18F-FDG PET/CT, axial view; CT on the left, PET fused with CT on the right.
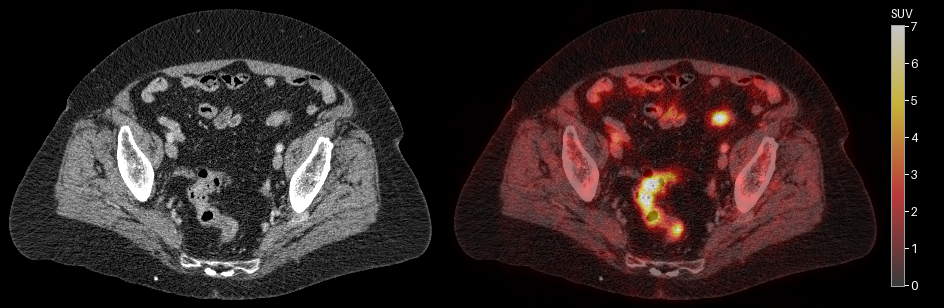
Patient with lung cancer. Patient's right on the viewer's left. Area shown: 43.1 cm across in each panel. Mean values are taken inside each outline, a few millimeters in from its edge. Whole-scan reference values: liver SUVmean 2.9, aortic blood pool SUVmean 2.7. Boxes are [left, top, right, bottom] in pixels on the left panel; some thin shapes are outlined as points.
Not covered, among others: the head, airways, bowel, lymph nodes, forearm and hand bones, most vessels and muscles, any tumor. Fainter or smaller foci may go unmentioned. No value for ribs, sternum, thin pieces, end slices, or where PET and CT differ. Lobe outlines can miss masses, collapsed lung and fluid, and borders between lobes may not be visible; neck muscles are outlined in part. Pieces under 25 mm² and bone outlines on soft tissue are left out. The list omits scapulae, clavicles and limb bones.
Pelvis.
Left iliac artery: [276, 142, 283, 152]. The right iliac artery is at [167, 131, 172, 141]. The left iliac vein is at [273, 153, 283, 167]. The right iliac vein is at [165, 142, 176, 157]. Left gluteus maximus outline 365,207 372,208 373,217 360,231 322,244 276,269 265,269 267,259 313,228: mean SUV 0.9. Right gluteus maximus outline 64,182 87,198 95,199 152,230 178,263 168,266 123,235 64,214 57,204 57,191: mean SUV 0.9. Left gluteus medius [310, 144, 375, 221]: mean SUV 1.1. The right gluteus medius is at [62, 135, 104, 195], mean SUV 1.2. Left gluteus minimus, outline 342,141 353,144 346,169 326,194 318,198 333,167 336,148, mean SUV 1.0. Right gluteus minimus [93, 130, 126, 190]: mean SUV 1.3. Left iliopsoas muscle, [284, 121, 333, 172], mean SUV 1.2. Right iliopsoas muscle, outline 114,113 133,119 160,139 158,161 151,163 148,160 130,128 113,120, mean SUV 0.9. Left pelvic bone [290, 136, 332, 212]: mean SUV 1.7. The right pelvic bone is at [117, 127, 153, 201], mean SUV 1.6. The sacrum is at [181, 255, 258, 275], mean SUV 0.7.
Further areas of uptake in the abdomen or pelvis: [193, 174, 226, 223], [267, 112, 282, 124] and [227, 225, 236, 234]; brightest of these: peak above the display maximum of SUV 7.